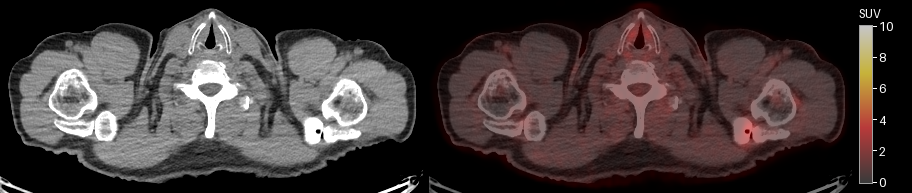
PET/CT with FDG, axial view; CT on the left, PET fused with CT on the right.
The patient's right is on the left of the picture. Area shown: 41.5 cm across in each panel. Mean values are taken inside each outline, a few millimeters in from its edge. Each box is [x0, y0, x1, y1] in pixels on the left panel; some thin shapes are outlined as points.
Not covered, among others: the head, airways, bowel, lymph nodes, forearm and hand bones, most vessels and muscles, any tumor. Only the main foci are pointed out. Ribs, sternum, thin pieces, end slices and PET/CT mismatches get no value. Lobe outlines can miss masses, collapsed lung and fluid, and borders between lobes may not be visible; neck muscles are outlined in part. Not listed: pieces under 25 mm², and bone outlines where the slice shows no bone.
The slice passes through the lower neck.
| Structure | Location | Uptake |
|---|---|---|
| left deep back muscles (part) | [217, 103, 241, 137] | SUVmean about 1.1 |
| right deep back muscles (part) | [174, 103, 202, 134] | SUVmean about 1.0 |
| left clavicle | [304, 118, 322, 142] | SUVmean about 2.1 |
| right clavicle | [95, 112, 115, 139] | SUVmean about 0.8 |
| left humerus | [323, 79, 366, 126] | SUVmean about 0.7 |
| right humerus | [49, 69, 96, 122] | SUVmean about 0.6 |
| left scapula | [322, 122, 358, 141] | SUVmean about 1.3 |
| right scapula | [55, 118, 95, 136] | SUVmean about 0.8 |
| vertebrae (parts of three levels) | [202, 61, 213, 64] and outline 222,66 229,84 240,83 244,87 217,103 212,135 207,136 209,116 205,104 198,97 185,94 176,85 191,85 195,71 215,73 and [241, 98, 248, 107] | SUVmean about 1.1 |